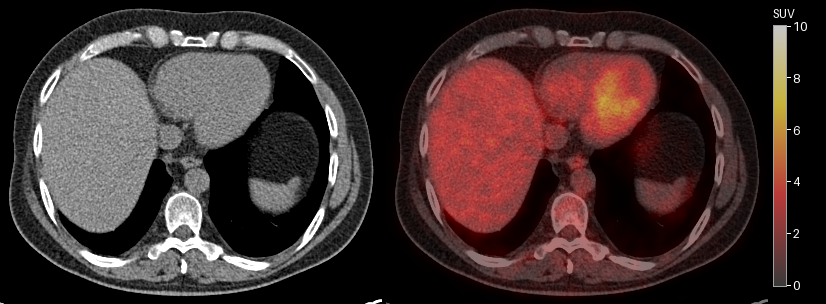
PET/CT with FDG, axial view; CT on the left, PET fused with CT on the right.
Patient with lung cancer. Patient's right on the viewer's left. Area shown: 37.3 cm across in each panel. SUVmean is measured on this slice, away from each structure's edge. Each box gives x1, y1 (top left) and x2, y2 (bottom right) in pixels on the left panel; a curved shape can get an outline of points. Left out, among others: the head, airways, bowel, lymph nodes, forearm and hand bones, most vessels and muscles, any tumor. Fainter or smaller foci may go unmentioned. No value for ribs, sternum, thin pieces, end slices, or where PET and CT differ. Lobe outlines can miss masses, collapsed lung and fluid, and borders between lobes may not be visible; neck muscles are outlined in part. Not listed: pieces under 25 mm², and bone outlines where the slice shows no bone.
Lower chest and upper abdomen.
Anatomy and uptake:
Liver: x1=44 y1=58 x2=157 y2=231; SUVmean 3.0
Left lower lobe: x1=204 y1=116 x2=329 y2=257; SUVmean 0.3
Right lower lobe: outline 158,159 163,162 170,185 161,198 157,214 137,242 118,254 104,254 79,242 68,231 61,215 88,233 100,235 120,227 138,205 151,166; SUVmean 0.5
Left upper lobe: x1=264 y1=59 x2=324 y2=117; SUVmean 0.3
Spleen: x1=251 y1=178 x2=300 y2=209
Myocardium: outline 244,56 263,62 269,73 270,91 266,103 237,138 226,145 207,145 194,131 194,115 221,73; SUVmean 3.6
Left ventricle: x1=218 y1=64 x2=263 y2=125; SUVmean 3.6
Right ventricle: x1=154 y1=53 x2=243 y2=115; SUVmean 2.5
Aorta: x1=184 y1=169 x2=209 y2=194; SUVmean 1.7
Inferior vena cava: x1=159 y1=126 x2=181 y2=149; SUVmean 1.9
Left deep back muscles: x1=188 y1=252 x2=237 y2=278; SUVmean 1.2
Right deep back muscles: x1=127 y1=252 x2=178 y2=275; SUVmean 1.1
Sternum: x1=177 y1=35 x2=209 y2=46
Vertebrae (parts of two levels): x1=148 y1=193 x2=217 y2=260 and x1=182 y1=259 x2=186 y2=272; SUVmean 2.1
Right ribs: x1=81 y1=45 x2=96 y2=60 and x1=41 y1=70 x2=58 y2=105 and x1=34 y1=126 x2=41 y2=157 and x1=41 y1=182 x2=56 y2=225 and x1=82 y1=252 x2=129 y2=266
Left ribs: x1=287 y1=50 x2=315 y2=83 and x1=325 y1=107 x2=337 y2=137 and x1=328 y1=155 x2=337 y2=185 and x1=296 y1=209 x2=323 y2=249 and x1=224 y1=255 x2=266 y2=269